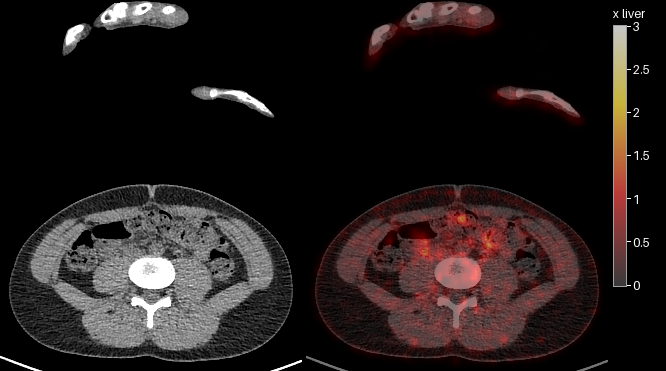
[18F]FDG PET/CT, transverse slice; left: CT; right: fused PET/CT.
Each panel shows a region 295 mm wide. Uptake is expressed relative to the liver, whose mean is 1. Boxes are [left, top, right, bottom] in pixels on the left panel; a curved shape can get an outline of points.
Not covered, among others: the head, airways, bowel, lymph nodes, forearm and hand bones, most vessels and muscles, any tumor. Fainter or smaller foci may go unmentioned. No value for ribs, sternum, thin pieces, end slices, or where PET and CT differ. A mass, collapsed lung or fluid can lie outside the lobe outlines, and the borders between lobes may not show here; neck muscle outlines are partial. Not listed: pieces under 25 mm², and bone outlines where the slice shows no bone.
The slice passes through the abdomen.
[{"structure": "left deep back muscles", "location": "[155, 306, 216, 348]", "uptake": "mean uptake 0.3 times the liver's"}, {"structure": "right deep back muscles", "location": "[84, 304, 145, 345]", "uptake": "mean uptake 0.3 times the liver's"}, {"structure": "left psoas", "location": "[175, 258, 210, 297]", "uptake": "mean uptake 0.3 times the liver's"}, {"structure": "right psoas", "location": "[94, 257, 128, 291]", "uptake": "mean uptake 0.3 times the liver's"}, {"structure": "vertebra", "location": "[129, 258, 174, 288] and outline 134,297 151,306 168,297 170,298 170,305 161,305 153,312 151,327 149,327 148,311 139,303 132,305 132,298"}]